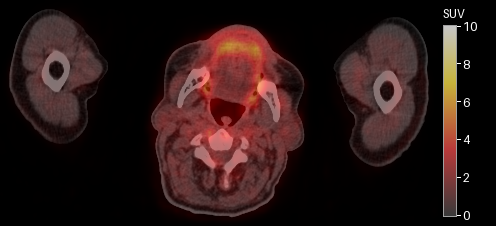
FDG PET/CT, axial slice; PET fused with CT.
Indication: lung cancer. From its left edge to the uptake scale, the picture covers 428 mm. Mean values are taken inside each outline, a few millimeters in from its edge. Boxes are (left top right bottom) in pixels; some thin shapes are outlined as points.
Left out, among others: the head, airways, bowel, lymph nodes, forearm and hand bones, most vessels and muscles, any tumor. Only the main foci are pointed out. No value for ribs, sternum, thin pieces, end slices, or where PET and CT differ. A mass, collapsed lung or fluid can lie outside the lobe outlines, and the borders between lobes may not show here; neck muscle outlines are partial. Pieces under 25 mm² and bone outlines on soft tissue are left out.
Level of the upper cervical spine.
On this slice:
- Left humerus: (374 70 401 114); SUVmean about 0.8
- Right humerus: (42 51 68 91); SUVmean about 0.5
- Cervical vertebra: (208 129 232 149) and (191 135 201 144) and (241 138 247 148) and (196 147 215 168) and (224 150 246 188); SUVmean about 2.6
Increased uptake at the level of the upper neck, over 4 cm in front of the spine covers (213 34 265 106) (peak SUV 6.0 in this picture). Focal uptake at the level of the upper neck, over 4 cm in front of the spine, at (201 74 211 96): peak SUV 4.8 in this picture.